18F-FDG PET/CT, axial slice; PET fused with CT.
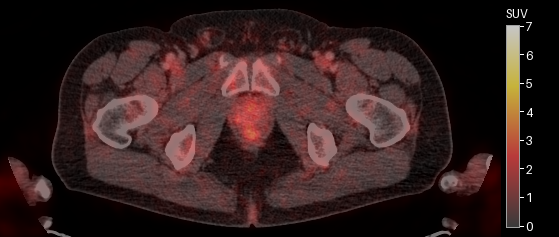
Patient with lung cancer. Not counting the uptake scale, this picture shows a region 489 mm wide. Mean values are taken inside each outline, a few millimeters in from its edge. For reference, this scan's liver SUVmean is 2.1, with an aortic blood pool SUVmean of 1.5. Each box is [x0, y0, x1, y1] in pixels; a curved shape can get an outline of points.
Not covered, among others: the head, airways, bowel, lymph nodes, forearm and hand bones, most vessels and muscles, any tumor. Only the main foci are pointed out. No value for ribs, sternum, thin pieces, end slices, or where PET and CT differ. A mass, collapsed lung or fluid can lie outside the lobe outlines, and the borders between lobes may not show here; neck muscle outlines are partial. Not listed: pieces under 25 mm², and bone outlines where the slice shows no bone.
Pelvic level.
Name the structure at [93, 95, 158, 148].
Right femur, SUVmean 0.6.
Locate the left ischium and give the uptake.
At [308, 122, 336, 165]; SUVmean 0.9.
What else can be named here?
Right pubic bone near the pubic tubercle: [220, 56, 230, 68]
Right hip bone: [222, 59, 247, 97]; SUVmean 1.5
Left iliopsoas: [337, 64, 365, 88]; SUVmean 0.8
Right iliopsoas: [135, 65, 164, 91]; SUVmean 0.9
Right gluteus maximus: [89, 147, 231, 209]; SUVmean 0.5
Left pubic bone: [251, 59, 279, 97]; SUVmean 1.3
Left gluteus maximus: [271, 149, 408, 208]; SUVmean 0.5
Left femur: [345, 93, 409, 146]; SUVmean 0.5
Right ischium: [165, 125, 194, 169]; SUVmean 1.1